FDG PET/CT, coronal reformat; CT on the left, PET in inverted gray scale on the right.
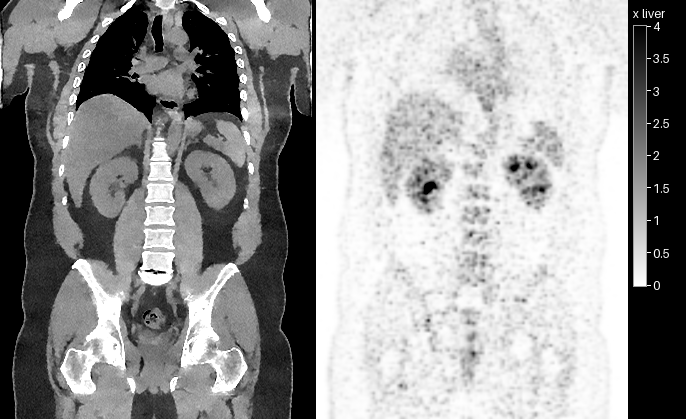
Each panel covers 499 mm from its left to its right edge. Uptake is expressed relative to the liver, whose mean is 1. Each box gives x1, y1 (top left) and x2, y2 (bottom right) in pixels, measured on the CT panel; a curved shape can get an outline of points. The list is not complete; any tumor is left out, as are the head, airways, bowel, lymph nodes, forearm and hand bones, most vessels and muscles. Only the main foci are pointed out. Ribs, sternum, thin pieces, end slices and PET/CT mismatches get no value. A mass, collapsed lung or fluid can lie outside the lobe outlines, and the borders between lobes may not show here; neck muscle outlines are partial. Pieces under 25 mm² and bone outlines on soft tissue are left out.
The plane lies in the middle of the trunk.
Left adrenal gland: x1=186 y1=139 x2=192 y2=144. The right adrenal gland is at x1=133 y1=135 x2=140 y2=147. Left kidney, x1=184 y1=149 x2=235 y2=208, mean uptake 1.8 times the liver's. Right kidney x1=89 y1=155 x2=137 y2=215: mean uptake 1.6 times the liver's. Liver x1=65 y1=95 x2=146 y2=204: here 1.0 times the whole liver's mean. Left lower lobe x1=184 y1=85 x2=242 y2=118: mean uptake 0.2 times the liver's. Right lower lobe x1=76 y1=81 x2=154 y2=120: mean uptake 0.3 times the liver's. The right middle lobe is at x1=82 y1=61 x2=139 y2=85, mean uptake 0.3 times the liver's. The left upper lobe is at x1=182 y1=10 x2=238 y2=92, mean uptake 0.3 times the liver's. Right upper lobe, x1=89 y1=8 x2=146 y2=65, mean uptake 0.3 times the liver's. The spleen is at x1=203 y1=119 x2=245 y2=167, mean uptake 1.1 times the liver's. The stomach is at x1=187 y1=119 x2=201 y2=134, mean uptake 0.5 times the liver's. Left atrium, x1=148 y1=69 x2=182 y2=94, mean uptake 1.0 times the liver's. Aorta x1=168 y1=114 x2=181 y2=150 and x1=168 y1=29 x2=187 y2=43: mean uptake 0.9 times the liver's. The left iliac vein is at x1=171 y1=283 x2=172 y2=287. Portal and splenic vein: x1=219 y1=136 x2=221 y2=139. The pulmonary artery is at x1=138 y1=56 x2=165 y2=70 and x1=175 y1=49 x2=187 y2=60, mean uptake 1.0 times the liver's. Left gluteus maximus x1=235 y1=399 x2=246 y2=418: mean uptake 0.3 times the liver's. Left gluteus medius, x1=223 y1=274 x2=255 y2=345, mean uptake 0.3 times the liver's. Right gluteus medius, x1=51 y1=270 x2=83 y2=358, mean uptake 0.3 times the liver's. Left gluteus minimus, x1=213 y1=294 x2=231 y2=345, mean uptake 0.3 times the liver's. Right gluteus minimus, outline 85,289 90,290 95,299 96,323 95,327 81,342 71,347 70,343 80,330 86,310, mean uptake 0.2 times the liver's. Left iliopsoas x1=173 y1=184 x2=220 y2=295: mean uptake 0.3 times the liver's. Right iliopsoas x1=92 y1=185 x2=145 y2=293: mean uptake 0.2 times the liver's. Left ilium and acetabulum outline 230,261 237,270 221,285 210,306 209,324 218,338 215,340 201,340 193,348 198,356 197,362 182,365 180,364 182,349 190,320 188,304 191,300 198,299 214,283 224,265: mean uptake 0.5 times the liver's. The left inferior pubic (ischiopubic) ramus and ischium are at x1=170 y1=376 x2=177 y2=390. The right ilium and acetabulum are at outline 79,258 87,261 92,275 106,293 113,298 118,296 120,299 118,332 120,333 123,364 125,365 123,369 120,365 107,362 109,345 106,340 88,337 88,334 92,333 98,324 97,300 79,269 72,267, mean uptake 0.6 times the liver's. Right inferior pubic (ischiopubic) ramus and ischium: x1=127 y1=378 x2=134 y2=392. The sacrum is at x1=138 y1=270 x2=170 y2=284, mean uptake 0.9 times the liver's. The left femur is at x1=193 y1=336 x2=246 y2=392, mean uptake 0.3 times the liver's. Right femur, x1=61 y1=336 x2=111 y2=393, mean uptake 0.3 times the liver's. Left scapula x1=252 y1=0 x2=270 y2=20: mean uptake 0.4 times the liver's. Right scapula x1=58 y1=0 x2=80 y2=20: mean uptake 0.4 times the liver's. Vertebrae (parts of 9 levels), x1=155 y1=0 x2=174 y2=5 and x1=161 y1=6 x2=168 y2=9 and x1=154 y1=134 x2=163 y2=138 and x1=151 y1=141 x2=168 y2=158 and x1=147 y1=161 x2=172 y2=178 and x1=145 y1=183 x2=173 y2=200 and x1=144 y1=205 x2=174 y2=223 and x1=143 y1=228 x2=174 y2=248 and x1=140 y1=250 x2=174 y2=272, mean uptake 1.1 times the liver's. Right ribs at x1=120 y1=0 x2=135 y2=10 and x1=102 y1=19 x2=111 y2=25 and x1=91 y1=35 x2=97 y2=42 and x1=82 y1=49 x2=89 y2=57 and x1=77 y1=63 x2=84 y2=70 and x1=73 y1=76 x2=79 y2=87 and x1=69 y1=95 x2=76 y2=104 and x1=68 y1=113 x2=72 y2=124 and x1=63 y1=136 x2=67 y2=147 and x1=59 y1=165 x2=62 y2=175 and x1=62 y1=196 x2=65 y2=203. Left ribs at x1=176 y1=0 x2=186 y2=2 and x1=192 y1=0 x2=208 y2=13 and x1=216 y1=18 x2=225 y2=24 and x1=228 y1=34 x2=234 y2=40 and x1=235 y1=46 x2=241 y2=53 and x1=236 y1=59 x2=243 y2=67 and x1=239 y1=75 x2=245 y2=83 and x1=240 y1=90 x2=245 y2=100 and x1=241 y1=109 x2=246 y2=120 and x1=244 y1=133 x2=248 y2=143 and x1=249 y1=163 x2=252 y2=173 and x1=244 y1=199 x2=246 y2=207.
On PET there is increased uptake at x1=191 y1=156 x2=204 y2=172, x1=208 y1=159 x2=220 y2=169 and x1=215 y1=185 x2=232 y2=195, in or next to the left kidney (brightest of these: peak over 4 x liver, where the scale ends). On PET there is increased uptake at x1=94 y1=174 x2=106 y2=185, x1=96 y1=180 x2=122 y2=204 and x1=107 y1=169 x2=111 y2=174, in or next to the right kidney (brightest of these: peak over 4 x liver, where the scale ends).
There is also increased uptake at x1=154 y1=351 x2=159 y2=357 (peak uptake 3.3 times the liver's mean).